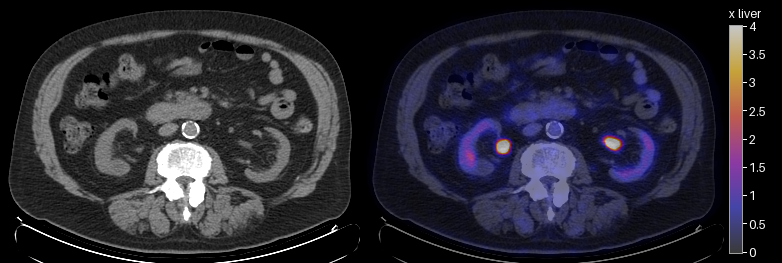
[18F]FDG PET/CT, transverse slice; CT on the left, PET fused with CT on the right.
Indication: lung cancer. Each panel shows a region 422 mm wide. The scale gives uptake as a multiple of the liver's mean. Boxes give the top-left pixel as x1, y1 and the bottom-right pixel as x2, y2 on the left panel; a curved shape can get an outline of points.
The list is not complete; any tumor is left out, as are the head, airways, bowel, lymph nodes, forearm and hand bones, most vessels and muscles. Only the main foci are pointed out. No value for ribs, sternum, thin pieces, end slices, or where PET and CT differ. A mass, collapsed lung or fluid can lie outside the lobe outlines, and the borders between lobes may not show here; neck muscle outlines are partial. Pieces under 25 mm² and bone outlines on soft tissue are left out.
Abdomen.
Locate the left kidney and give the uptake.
Outline 267,127 277,129 287,138 290,145 289,159 273,180 254,181 245,175 246,168 262,172 277,161 278,142 269,134; mean uptake 1.0 times the liver's.
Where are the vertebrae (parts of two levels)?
At x1=150 y1=144 x2=210 y2=202 and x1=173 y1=188 x2=181 y2=198 and x1=190 y1=188 x2=198 y2=206 and x1=184 y1=208 x2=189 y2=218.
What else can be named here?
Right deep back muscles: x1=113 y1=196 x2=180 y2=232; mean uptake 0.3 times the liver's
Aorta: x1=182 y1=121 x2=199 y2=137; mean uptake 0.7 times the liver's
Pancreas: x1=164 y1=90 x2=185 y2=100
Left psoas: x1=212 y1=153 x2=225 y2=183
Left deep back muscles: x1=193 y1=194 x2=257 y2=234; mean uptake 0.3 times the liver's
Right kidney: x1=94 y1=118 x2=136 y2=176; mean uptake 1.0 times the liver's
Inferior vena cava: x1=159 y1=123 x2=177 y2=135
Right psoas: x1=146 y1=157 x2=157 y2=183
Increased uptake in or close to the left kidney lies at x1=239 y1=136 x2=256 y2=150; peak over 4 x liver, where the scale ends. Increased uptake in or close to the right kidney lies at x1=132 y1=139 x2=146 y2=153; peak over 4 x liver, where the scale ends.